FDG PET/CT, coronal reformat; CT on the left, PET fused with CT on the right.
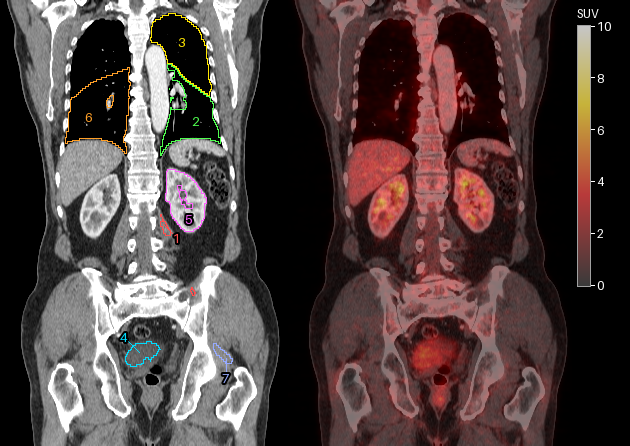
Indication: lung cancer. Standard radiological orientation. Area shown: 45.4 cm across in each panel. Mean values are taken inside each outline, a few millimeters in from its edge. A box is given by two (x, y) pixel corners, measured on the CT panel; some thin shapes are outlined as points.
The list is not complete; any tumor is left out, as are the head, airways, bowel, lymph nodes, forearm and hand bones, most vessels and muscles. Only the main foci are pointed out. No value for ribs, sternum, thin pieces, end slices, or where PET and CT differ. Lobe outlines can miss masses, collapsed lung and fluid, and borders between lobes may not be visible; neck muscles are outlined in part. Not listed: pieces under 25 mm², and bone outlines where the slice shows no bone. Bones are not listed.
The plane lies in the back part of the trunk.
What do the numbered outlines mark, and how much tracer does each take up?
1: left psoas and iliacus
2: left lower lobe, SUVmean 0.7, well below the liver
3: left upper lobe, SUVmean 0.6, well below the liver
4: urinary bladder, peak SUV 4.7 in this picture
5: left kidney, SUVmean 3.5, above the liver
6: right lower lobe, SUVmean 1.0, well below the liver
7: left gluteus minimus
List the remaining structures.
Right kidney: (80, 174)-(120, 237); SUVmean 3.6, above the liver
Liver: (60, 141)-(121, 205); SUVmean 3.0
Right upper lobe: (70, 19)-(129, 98); SUVmean 0.6, well below the liver
Pancreas: (190, 165)-(196, 170)
Spleen: (169, 139)-(223, 166); SUVmean 1.9, below the liver
Aorta: (144, 45)-(168, 132); SUVmean 2.1, below the liver
Portal and splenic vein: (195, 157)-(197, 160)
Right gluteus maximus: (38, 343)-(40, 348)
Left gluteus medius: (211, 272)-(262, 366); SUVmean 0.6
Right gluteus medius: (42, 272)-(89, 368); SUVmean 0.7
Right gluteus minimus: (78, 356)-(84, 363)
Right psoas: (115, 208)-(126, 258); SUVmean 0.8
On PET there is increased uptake at (132, 350)-(136, 357), in or next to the urinary bladder (peak SUV 4.7 in this picture). Increased uptake in or close to the left kidney lies at (171, 176)-(187, 192), (179, 214)-(187, 222) and (189, 189)-(196, 198); brightest of these: peak SUV 6.9 in this picture. Increased uptake in or close to the right kidney lies at (85, 197)-(98, 213), (99, 214)-(104, 218) and (101, 180)-(115, 200); brightest of these: peak SUV 6.5 in this picture.